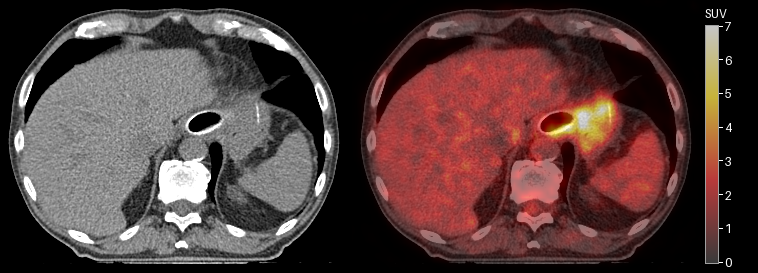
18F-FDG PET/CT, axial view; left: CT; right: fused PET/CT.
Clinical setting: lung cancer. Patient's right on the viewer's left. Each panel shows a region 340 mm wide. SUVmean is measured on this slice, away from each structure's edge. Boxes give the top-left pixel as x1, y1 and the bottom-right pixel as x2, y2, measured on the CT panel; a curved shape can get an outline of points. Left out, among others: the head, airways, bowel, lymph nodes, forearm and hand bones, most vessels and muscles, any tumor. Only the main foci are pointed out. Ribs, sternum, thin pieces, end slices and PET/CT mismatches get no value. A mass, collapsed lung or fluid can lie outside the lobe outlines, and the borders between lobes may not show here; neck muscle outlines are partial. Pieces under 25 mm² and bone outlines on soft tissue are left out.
Level of the lung bases and upper abdomen.
Left kidney at x1=227 y1=185 x2=245 y2=203. The liver is at x1=24 y1=48 x2=211 y2=235, SUVmean 2.0. The left lower lobe is at outline 295,73 307,76 319,105 323,130 320,169 320,150 314,132 293,108 264,97 264,93 and x1=209 y1=145 x2=220 y2=194, SUVmean 0.2. Right lower lobe: outline 60,64 71,64 46,85 26,114 27,99 41,68. Right middle lobe, x1=43 y1=38 x2=114 y2=67, SUVmean 0.2. Left upper lobe x1=251 y1=42 x2=300 y2=78: SUVmean 0.2. The spleen is at x1=238 y1=130 x2=311 y2=211, SUVmean 2.2. Stomach, x1=214 y1=99 x2=270 y2=160, SUVmean 4.0; within 1 cm of its outline or inside it: peak above SUV 7, the top of the scale. The aorta is at x1=178 y1=136 x2=208 y2=158, SUVmean 1.7. Inferior vena cava x1=137 y1=136 x2=163 y2=154: SUVmean 1.3. Left deep back muscles x1=187 y1=225 x2=251 y2=251: SUVmean 0.9. Right deep back muscles x1=126 y1=225 x2=176 y2=249: SUVmean 1.0. Vertebrae (parts of two levels) at x1=158 y1=161 x2=210 y2=201 and x1=184 y1=162 x2=210 y2=178 and x1=166 y1=213 x2=200 y2=231 and x1=177 y1=241 x2=186 y2=246. The right ribs are at x1=20 y1=73 x2=34 y2=104 and x1=15 y1=130 x2=22 y2=149 and x1=24 y1=176 x2=34 y2=198 and x1=120 y1=227 x2=137 y2=240 and x1=69 y1=230 x2=91 y2=241. The left ribs are at x1=314 y1=82 x2=327 y2=109 and x1=324 y1=130 x2=330 y2=149 and x1=315 y1=173 x2=325 y2=194 and x1=277 y1=219 x2=296 y2=234 and x1=227 y1=225 x2=243 y2=235.